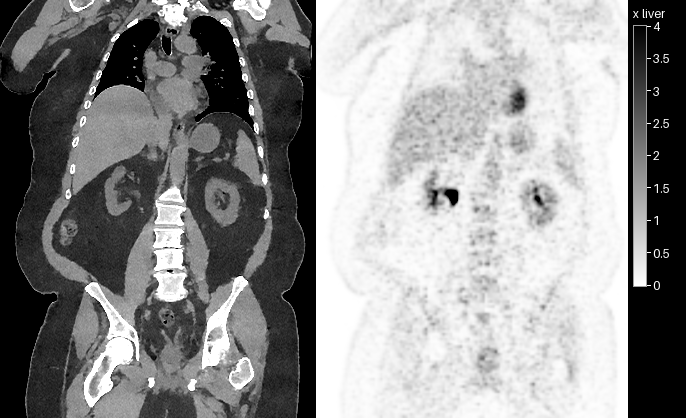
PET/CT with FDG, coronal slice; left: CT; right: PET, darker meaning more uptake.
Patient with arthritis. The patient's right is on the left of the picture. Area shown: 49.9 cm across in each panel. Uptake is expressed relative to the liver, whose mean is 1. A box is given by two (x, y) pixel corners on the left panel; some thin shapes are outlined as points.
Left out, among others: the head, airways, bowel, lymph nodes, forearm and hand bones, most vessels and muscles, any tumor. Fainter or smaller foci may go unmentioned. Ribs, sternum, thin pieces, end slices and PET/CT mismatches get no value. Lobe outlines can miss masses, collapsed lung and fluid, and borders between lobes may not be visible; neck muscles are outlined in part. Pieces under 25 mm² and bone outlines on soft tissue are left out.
The plane lies in the middle of the trunk.
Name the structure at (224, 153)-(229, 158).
Portal and splenic vein.
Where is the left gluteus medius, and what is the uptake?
At (232, 288)-(262, 354); mean uptake 0.5 times the liver's.
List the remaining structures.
Left gluteus minimus: (227, 317)-(237, 352)
Left ribs: (193, 1)-(207, 12) and (220, 19)-(229, 27) and (233, 39)-(238, 45) and (239, 58)-(243, 65) and (242, 74)-(246, 82) and (247, 90)-(252, 98) and (249, 105)-(252, 114) and (253, 123)-(258, 133) and (258, 146)-(262, 158) and (263, 175)-(266, 184) and (263, 209)-(268, 218)
Right ribs: (159, 10)-(161, 14) and (127, 20)-(137, 27) and (112, 34)-(118, 40) and (104, 54)-(109, 60) and (96, 70)-(101, 79) and (89, 88)-(95, 94) and (84, 100)-(90, 108) and (80, 116)-(84, 125) and (72, 138)-(78, 147) and (70, 164)-(74, 173) and (65, 190)-(70, 198)
Left iliac vein: (186, 300)-(192, 307)
Left kidney: (205, 178)-(239, 224); mean uptake 1.3 times the liver's
Right gluteus minimus: (92, 299)-(107, 343); mean uptake 0.3 times the liver's
Sacrum: (160, 293)-(181, 299)
Liver: (72, 84)-(158, 193) and (159, 135)-(167, 148); mean uptake on this slice 1.0 times the whole liver's mean
Right middle lobe: (100, 68)-(143, 88); mean uptake 0.3 times the liver's
Left inferior pubic (ischiopubic) ramus: (187, 378)-(195, 389)
Right iliopsoas: outline (151, 217) (153, 218) (150, 222) (152, 230) (150, 278) (143, 289) (142, 297) (135, 304) (132, 321) (129, 323) (108, 301) (102, 288) (106, 288) (116, 295) (124, 294) (131, 254) (136, 240); mean uptake 0.3 times the liver's
Pulmonary artery: (155, 61)-(174, 75) and (183, 55)-(201, 69); mean uptake 0.9 times the liver's
Spleen: (235, 129)-(259, 183); mean uptake 0.8 times the liver's
Right adrenal gland: (147, 148)-(156, 160)
Right inferior pubic (ischiopubic) ramus: (147, 377)-(153, 386)
Right humerus: (69, 0)-(92, 10); mean uptake 0.4 times the liver's
Vertebrae (parts of 8 levels): (152, 0)-(163, 3) and (163, 0)-(189, 20) and (160, 1)-(165, 3) and (172, 21)-(179, 24) and (159, 188)-(181, 200) and (154, 203)-(184, 223) and (152, 228)-(181, 246) and (154, 248)-(182, 269) and (154, 273)-(185, 292); mean uptake 0.9 times the liver's
Left ilium and acetabulum: outline (239, 275) (242, 275) (247, 284) (237, 294) (226, 315) (224, 326) (228, 335) (228, 348) (218, 350) (219, 359) (217, 363) (202, 367) (202, 354) (208, 319) (229, 297) (235, 279); mean uptake 0.5 times the liver's
Left scapula: (234, 0)-(265, 19); mean uptake 0.6 times the liver's
Right kidney: (104, 165)-(130, 214); mean uptake 1.3 times the liver's
Left iliopsoas: (206, 284)-(231, 314); mean uptake 0.3 times the liver's
Left upper lobe: (190, 15)-(242, 93); mean uptake 0.3 times the liver's
Right femur: (84, 338)-(132, 406); mean uptake 0.3 times the liver's
Inferior vena cava: (149, 113)-(171, 144); mean uptake 0.9 times the liver's
Right upper lobe: (105, 19)-(158, 69); mean uptake 0.3 times the liver's
Left lower lobe: (196, 84)-(252, 127); mean uptake 0.2 times the liver's
Aorta: (169, 141)-(186, 182) and (174, 35)-(195, 52); mean uptake 0.9 times the liver's
Left adrenal gland: (196, 163)-(202, 169)
Right atrium: (150, 91)-(168, 114); mean uptake 1.0 times the liver's
Right ilium and acetabulum: outline (91, 282) (96, 282) (107, 301) (137, 335) (137, 353) (139, 354) (137, 359) (135, 350) (126, 341) (121, 341) (120, 339) (112, 339) (110, 341) (107, 337) (109, 329) (107, 313) (99, 300) (91, 296) (84, 288) (85, 285); mean uptake 0.6 times the liver's
Left humerus: (258, 0)-(270, 8)
Right lower lobe: outline (107, 79) (121, 79) (122, 80) (125, 80) (126, 81) (127, 81) (127, 82) (128, 83) (132, 83) (133, 84) (134, 84) (136, 86) (137, 86) (137, 87) (138, 88) (140, 88) (141, 89) (142, 89) (140, 89) (139, 88) (136, 87) (136, 86) (135, 85) (132, 85) (131, 84) (129, 84) (128, 83) (124, 83) (123, 82) (118, 82) (117, 83) (113, 83) (112, 84) (110, 84) (109, 85) (105, 85) (104, 86) (104, 87) (102, 89) (100, 89) (98, 91) (98, 92) (97, 93) (96, 93) (94, 95) (94, 93) (95, 92) (95, 90) (96, 89) (96, 86) (98, 84) (98, 83) (99, 83) (100, 82) (100, 81) (101, 81) (102, 80) (106, 80)
Stomach: (190, 123)-(219, 152); mean uptake 1.1 times the liver's
Right gluteus medius: (74, 303)-(95, 347); mean uptake 0.5 times the liver's
Left psoas: (183, 209)-(206, 298); mean uptake 0.3 times the liver's
Left atrium: (157, 76)-(194, 112); mean uptake 0.9 times the liver's
Left femur: (229, 357)-(254, 389) and (211, 343)-(228, 359); mean uptake 0.2 times the liver's
On PET there is increased uptake at (216, 186)-(227, 205) and (227, 208)-(231, 209), in or next to the left kidney (highest among them: peak above 4 times the liver's mean, the top of the scale). On PET there is increased uptake at (112, 188)-(141, 207) and (114, 181)-(117, 184), in or next to the right kidney (brightest of these: peak above 4 times the liver's mean, the top of the scale).